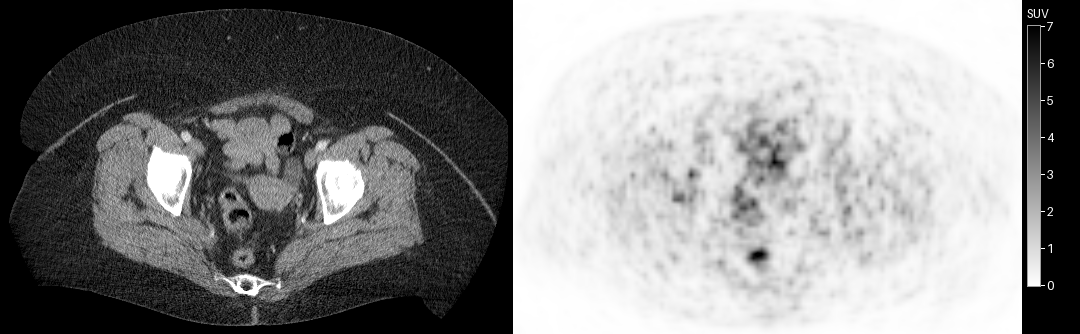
[18F]FDG PET/CT, axial slice; CT on the left, PET in inverted gray scale on the right.
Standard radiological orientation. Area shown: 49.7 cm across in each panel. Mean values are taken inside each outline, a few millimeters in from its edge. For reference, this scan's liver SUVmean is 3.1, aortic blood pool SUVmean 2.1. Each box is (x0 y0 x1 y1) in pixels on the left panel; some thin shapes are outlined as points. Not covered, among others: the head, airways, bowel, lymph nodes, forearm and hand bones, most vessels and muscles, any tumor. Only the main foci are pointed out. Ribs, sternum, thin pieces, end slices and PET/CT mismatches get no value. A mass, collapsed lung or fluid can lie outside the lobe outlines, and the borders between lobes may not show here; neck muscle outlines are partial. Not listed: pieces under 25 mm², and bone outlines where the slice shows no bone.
Pelvic level.
The left external iliac or femoral artery is at (317 140 328 150). Right external iliac or femoral artery: (181 131 190 141). Left external iliac or femoral vein at (305 148 317 167). Right external iliac or femoral vein: (189 139 204 154). The left gluteus maximus is at outline 412,223 417,229 416,241 402,250 338,268 300,290 289,284 295,269 329,243 404,228, SUVmean about 0.8. Right gluteus maximus, outline 101,212 129,225 160,229 182,240 207,266 219,285 206,287 187,276 132,258 111,247 98,233 97,219, SUVmean about 0.9. Left gluteus medius, (346 163 411 233), SUVmean about 1.2. Right gluteus medius, (95 148 137 221), SUVmean about 1.1. The left gluteus minimus is at outline 375,157 382,160 381,188 376,199 365,210 352,216 358,200 368,188, SUVmean about 1.1. The right gluteus minimus is at (129 149 157 207), SUVmean about 1.3. Left iliopsoas (325 134 373 159): SUVmean about 0.7. Right iliopsoas (149 122 188 153): SUVmean about 0.7. Left ilium and acetabulum (315 160 364 224): SUVmean about 1.8. Right ilium and acetabulum, (148 146 191 214), SUVmean about 1.9. The sacrum is at (215 274 280 295), SUVmean about 1.2.
Further areas of uptake in the abdomen or pelvis: (256 150 270 168) and (237 250 252 260); highest among them: peak over SUV 7, where the scale ends.